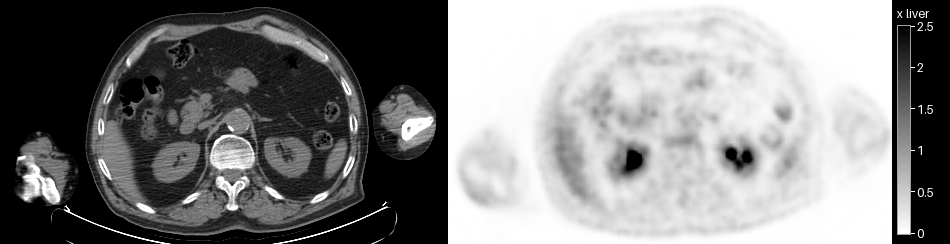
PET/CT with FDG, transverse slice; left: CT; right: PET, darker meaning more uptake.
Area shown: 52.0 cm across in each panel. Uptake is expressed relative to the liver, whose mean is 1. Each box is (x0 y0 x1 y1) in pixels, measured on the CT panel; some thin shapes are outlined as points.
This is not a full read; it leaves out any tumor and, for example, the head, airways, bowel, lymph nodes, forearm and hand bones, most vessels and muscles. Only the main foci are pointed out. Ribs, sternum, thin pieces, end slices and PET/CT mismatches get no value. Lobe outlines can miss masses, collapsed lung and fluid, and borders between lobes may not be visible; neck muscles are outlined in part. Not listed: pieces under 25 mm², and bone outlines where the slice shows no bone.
Abdomen.
On this slice:
Left adrenal gland: (258 116 270 120)
Left kidney: (264 137 311 177); mean uptake 1.5 times the liver's
Right kidney: (151 142 199 182); mean uptake 1.7 times the liver's
Liver: (103 121 143 200); mean uptake on this slice 1.1 times the whole liver's mean
Pancreas: (182 99 209 121); mean uptake 0.7 times the liver's
Spleen: (324 139 346 178); mean uptake 0.7 times the liver's
Aorta: (224 108 249 132); mean uptake 0.7 times the liver's
Inferior vena cava: (198 120 211 129)
Left deep back muscles: (240 189 293 221); mean uptake 0.3 times the liver's
Right deep back muscles: (173 192 224 222); mean uptake 0.4 times the liver's
Left humerus: (402 117 432 139); mean uptake 0.3 times the liver's
Right humerus: outline 24,156 30,157 41,174 53,181 58,195 56,201 49,200 34,180 24,177 24,167 19,160; mean uptake 0.2 times the liver's
Vertebrae (parts of two levels): (211 135 253 167) and (216 177 222 186) and (242 177 248 184) and (219 181 244 210); mean uptake 0.9 times the liver's
Right ribs: (103 86 112 103) and (98 120 103 134) and (99 159 110 179) and (183 193 199 203) and (137 203 153 212)
Left ribs: (342 79 350 95) and (350 115 356 133) and (343 157 353 176) and (265 187 282 198) and (311 192 327 203)
On PET there is increased uptake at (278 148 304 167), in or next to the left kidney (peak above 2.5 times the liver's mean, the top of the scale). Increased uptake in or close to the right kidney lies at (176 150 194 171); peak above 2.5 times the liver's mean, the top of the scale.